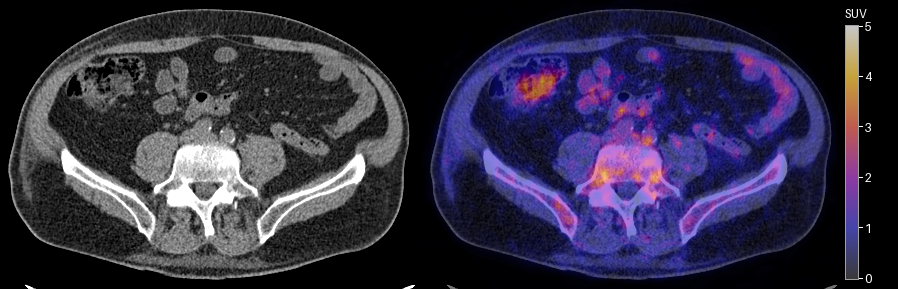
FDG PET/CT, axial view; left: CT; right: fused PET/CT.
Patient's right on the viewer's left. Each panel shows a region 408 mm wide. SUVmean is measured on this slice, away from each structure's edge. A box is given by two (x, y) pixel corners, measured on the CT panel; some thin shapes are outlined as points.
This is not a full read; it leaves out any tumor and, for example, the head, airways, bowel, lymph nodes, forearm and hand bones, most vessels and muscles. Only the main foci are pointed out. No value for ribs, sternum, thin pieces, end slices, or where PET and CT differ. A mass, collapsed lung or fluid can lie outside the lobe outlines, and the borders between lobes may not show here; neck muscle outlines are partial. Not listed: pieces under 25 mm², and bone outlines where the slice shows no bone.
Lower abdomen, at the iliac crests.
The left common iliac artery is at (219, 127)-(235, 143). Right common iliac artery at (193, 119)-(212, 132). The left common iliac vein is at (199, 133)-(217, 141). Right common iliac vein: (181, 128)-(197, 143). Left deep back muscles, (216, 213)-(254, 254), SUVmean 0.9. Right deep back muscles, (158, 210)-(201, 252), SUVmean 0.9. Left gluteus medius outline (347, 185) (352, 185) (355, 190) (348, 203) (300, 223) (282, 226) (282, 219) (288, 213): SUVmean 0.7. Right gluteus medius outline (67, 176) (115, 199) (129, 213) (129, 223) (71, 191) (64, 181): SUVmean 0.8. Left psoas, (241, 136)-(283, 181), SUVmean 1.0. Right psoas, (135, 133)-(175, 178), SUVmean 1.0. The left ilium is at outline (356, 153) (361, 153) (364, 161) (360, 180) (298, 204) (278, 221) (272, 235) (259, 243) (258, 219) (276, 199) (334, 178), SUVmean 1.5. Right ilium outline (62, 148) (95, 175) (134, 193) (143, 202) (155, 219) (149, 240) (139, 231) (135, 216) (120, 201) (64, 171): SUVmean 1.6. The vertebra is at (155, 145)-(257, 235), SUVmean 2.3.